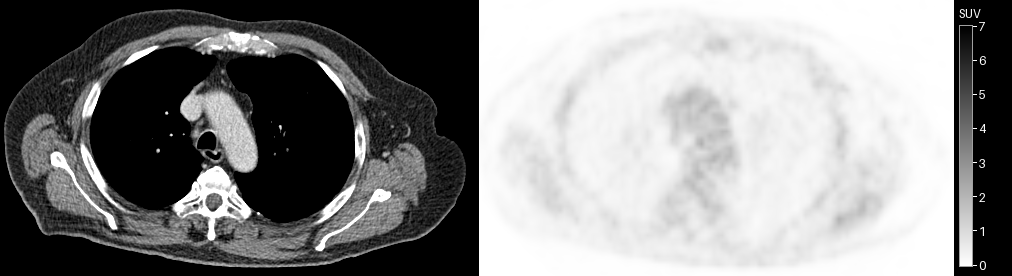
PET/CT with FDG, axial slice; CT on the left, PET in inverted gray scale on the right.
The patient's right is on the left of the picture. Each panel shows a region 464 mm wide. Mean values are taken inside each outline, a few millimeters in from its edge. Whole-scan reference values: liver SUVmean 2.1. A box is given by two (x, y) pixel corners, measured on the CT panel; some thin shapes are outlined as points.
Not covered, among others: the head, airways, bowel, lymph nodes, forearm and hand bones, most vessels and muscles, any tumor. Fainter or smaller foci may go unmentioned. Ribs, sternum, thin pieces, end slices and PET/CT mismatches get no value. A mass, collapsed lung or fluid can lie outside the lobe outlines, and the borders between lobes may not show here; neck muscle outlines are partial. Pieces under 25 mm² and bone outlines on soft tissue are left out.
The slice passes through the chest.
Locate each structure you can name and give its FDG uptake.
Structures:
Lower lobe of the left lung: (235, 173)-(328, 221); mean SUV 0.3, well below the liver
Lower lobe of the right lung: (164, 194)-(183, 204)
Upper lobe of the left lung: (228, 56)-(353, 198); mean SUV 0.4, well below the liver
Upper lobe of the right lung: (91, 48)-(213, 207); mean SUV 0.3, well below the liver
Aorta: (206, 93)-(256, 172); mean SUV 1.5, below the liver
Left paraspinal muscles: (217, 219)-(253, 241); mean SUV 0.7
Right paraspinal muscles: (171, 214)-(205, 238); mean SUV 0.9
Left scapula: outline (377, 189) (389, 192) (388, 198) (371, 202) (359, 218) (329, 236) (322, 249) (316, 248) (324, 236) (342, 228) (361, 213)
Right scapula: outline (55, 152) (64, 157) (76, 182) (88, 197) (112, 216) (115, 228) (111, 227) (107, 217) (84, 196) (71, 175) (64, 168) (52, 163) (51, 155)
Sternum: (221, 33)-(257, 52)
Vertebrae (parts of two levels): (198, 167)-(230, 186) and outline (201, 190) (227, 193) (228, 203) (242, 213) (243, 220) (200, 212) (178, 215) (184, 205) (200, 198) and (208, 219)-(214, 240); mean SUV 1.1
Right ribs: (124, 47)-(156, 64) and (83, 84)-(99, 118) and outline (81, 145) (90, 154) (106, 193) (123, 210) (107, 200) (95, 183) (84, 163) and (173, 183)-(198, 211)
Left ribs: (318, 62)-(345, 95) and (355, 124)-(364, 166) and (230, 187)-(251, 216) and outline (351, 187) (353, 189) (347, 200) (325, 220) (315, 223) (323, 216) (324, 208)